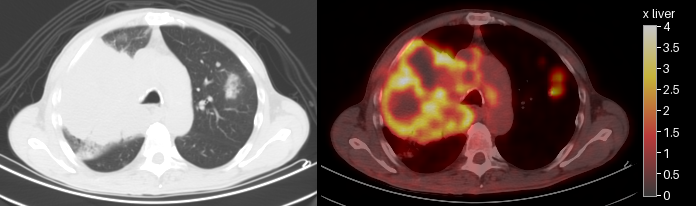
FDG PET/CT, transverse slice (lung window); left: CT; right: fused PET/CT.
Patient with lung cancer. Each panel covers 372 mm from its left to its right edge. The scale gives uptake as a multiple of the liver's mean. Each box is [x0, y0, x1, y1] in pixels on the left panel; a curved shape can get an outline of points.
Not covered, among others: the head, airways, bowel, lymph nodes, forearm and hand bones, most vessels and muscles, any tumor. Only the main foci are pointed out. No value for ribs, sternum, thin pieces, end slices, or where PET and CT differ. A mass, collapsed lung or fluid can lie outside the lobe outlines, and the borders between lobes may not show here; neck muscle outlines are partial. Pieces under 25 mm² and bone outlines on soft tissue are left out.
The slice passes through the chest.
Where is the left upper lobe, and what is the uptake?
At [160, 25, 257, 147]; mean uptake 0.2 times the liver's.
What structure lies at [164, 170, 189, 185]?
Left deep back muscles, mean uptake 0.5 times the liver's.
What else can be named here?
Sternum: [145, 13, 172, 24]
Left lower lobe: [174, 130, 240, 168]; mean uptake 0.2 times the liver's
Right lower lobe: [82, 137, 144, 172]; mean uptake 0.5 times the liver's
Left ribs: [240, 56, 253, 73] and [258, 89, 263, 102] and [254, 114, 261, 128] and [226, 144, 251, 169] and [172, 148, 179, 158]
Right ribs: [70, 40, 90, 66] and [53, 90, 59, 105] and [53, 115, 61, 127] and [61, 143, 75, 164]
Vertebrae (parts of two levels): [157, 124, 167, 135] and [140, 125, 185, 176]; mean uptake 0.9 times the liver's
Left scapula: outline 281,129 287,129 289,131 285,139 274,139 270,141 257,156 244,165 239,166 240,162 254,156
Right scapula: outline 31,138 41,141 55,158 62,161 74,171 63,167 44,148 32,147 28,142
Right deep back muscles: [124, 172, 155, 189]; mean uptake 0.6 times the liver's
Aorta: [150, 56, 191, 134]; mean uptake 0.8 times the liver's away from the foci
Increased uptake in the chest, right of the midline covers [59, 38, 159, 143] (peak over 4 x liver, where the scale ends). A focus of increased uptake lies in the left lung field, in or next to the left upper lobe, at [228, 70, 243, 96]; peak uptake 3.3 times the liver's mean. A focus of increased uptake lies in the chest, near the midline, next to the aorta, at [149, 46, 161, 56]; peak uptake 2.3 times the liver's mean. A focus of increased uptake lies in the aorta, at [167, 89, 174, 99]; peak uptake 2.3 times the liver's mean. Focal uptake in the aorta, at [151, 63, 155, 69]: peak uptake 2.2 times the liver's mean.